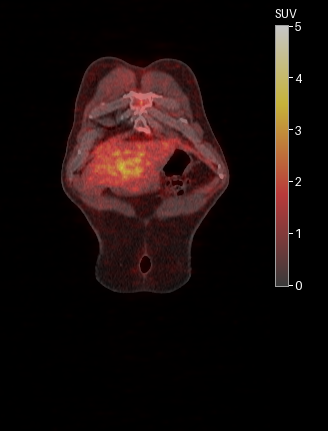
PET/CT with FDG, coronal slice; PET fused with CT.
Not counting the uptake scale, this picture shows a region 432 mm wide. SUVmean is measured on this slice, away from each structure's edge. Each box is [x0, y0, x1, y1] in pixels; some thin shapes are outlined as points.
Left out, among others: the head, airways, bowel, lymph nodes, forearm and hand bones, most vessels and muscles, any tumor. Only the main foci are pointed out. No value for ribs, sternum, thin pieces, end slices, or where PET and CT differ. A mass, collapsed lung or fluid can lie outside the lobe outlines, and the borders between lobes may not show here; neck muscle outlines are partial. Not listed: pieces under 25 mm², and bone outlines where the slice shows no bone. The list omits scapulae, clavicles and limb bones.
The plane lies in the front part of the trunk.
The liver is at [80, 141, 175, 194], SUVmean about 1.8. Stomach [160, 146, 191, 177]: SUVmean about 0.2. Sternum: [128, 90, 150, 121].